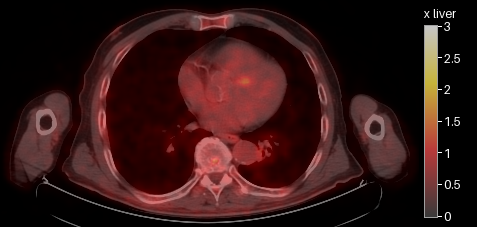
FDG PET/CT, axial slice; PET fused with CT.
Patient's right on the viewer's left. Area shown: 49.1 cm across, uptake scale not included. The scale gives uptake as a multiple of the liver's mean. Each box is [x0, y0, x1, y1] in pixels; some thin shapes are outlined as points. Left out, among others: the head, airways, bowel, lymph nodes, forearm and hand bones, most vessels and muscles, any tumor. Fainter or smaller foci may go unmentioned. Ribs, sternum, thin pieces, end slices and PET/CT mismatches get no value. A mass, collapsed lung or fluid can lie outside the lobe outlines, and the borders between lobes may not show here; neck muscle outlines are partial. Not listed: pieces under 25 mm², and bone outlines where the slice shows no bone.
Chest.
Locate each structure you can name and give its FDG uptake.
Anatomy and uptake:
Left lower lobe: [239, 123, 319, 186]; mean uptake 0.4 times the liver's
Right lower lobe: [108, 109, 211, 193]; mean uptake 0.4 times the liver's
Right middle lobe: [106, 30, 221, 127]; mean uptake 0.3 times the liver's
Left upper lobe: outline 236,27 256,27 270,31 302,54 312,73 319,98 319,131 299,122 288,125 268,124 280,110 288,93 288,73 274,53 251,40 227,33; mean uptake 0.2 times the liver's
Myocardium: outline 262,61 279,65 285,74 287,85 278,108 264,120 254,122 250,117 262,111 272,101 277,91 278,79 267,69 244,84 236,80 236,77; mean uptake 0.7 times the liver's
Left atrium: [202, 99, 249, 130]; mean uptake 0.7 times the liver's
Right atrium: [176, 57, 207, 110]; mean uptake 0.7 times the liver's
Left ventricle: [226, 70, 277, 116]; mean uptake 0.7 times the liver's
Right ventricle: [213, 42, 263, 74]; mean uptake 0.6 times the liver's
Aorta: [232, 140, 258, 165] and [209, 75, 220, 85]; mean uptake 0.8 times the liver's
Left deep back muscles: [221, 189, 253, 205]; mean uptake 0.4 times the liver's
Right deep back muscles: [182, 191, 213, 206]; mean uptake 0.5 times the liver's
Left humerus: [365, 113, 385, 140]; mean uptake 0.2 times the liver's
Right humerus: [36, 109, 56, 134]; mean uptake 0.3 times the liver's
Sternum: [198, 16, 227, 29]
Vertebrae (parts of two levels): [221, 175, 230, 184] and [201, 176, 211, 184] and [206, 182, 228, 199]
Right ribs: [114, 47, 129, 65] and [100, 74, 109, 97] and [98, 110, 105, 134] and [103, 146, 118, 179] and outline 197,169 201,173 199,179 187,193 177,198 149,203 141,200 135,193 171,193 193,179
Left ribs: [303, 52, 316, 72] and [318, 85, 326, 103] and [321, 117, 327, 139] and [305, 152, 321, 177] and outline 232,167 251,184 262,188 280,189 285,194 270,196 246,192 230,174